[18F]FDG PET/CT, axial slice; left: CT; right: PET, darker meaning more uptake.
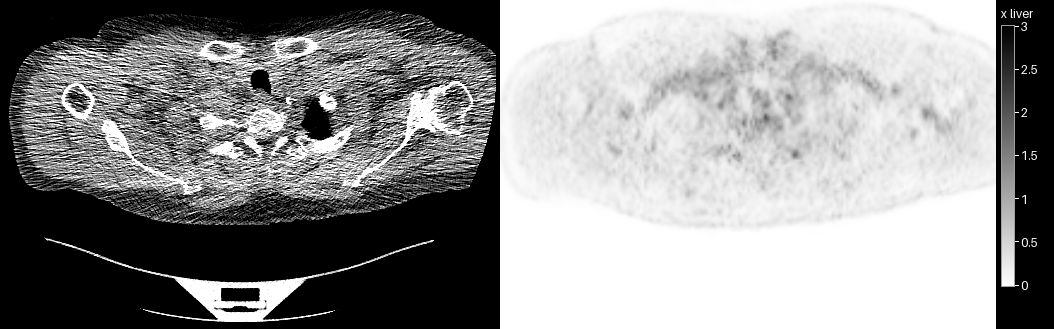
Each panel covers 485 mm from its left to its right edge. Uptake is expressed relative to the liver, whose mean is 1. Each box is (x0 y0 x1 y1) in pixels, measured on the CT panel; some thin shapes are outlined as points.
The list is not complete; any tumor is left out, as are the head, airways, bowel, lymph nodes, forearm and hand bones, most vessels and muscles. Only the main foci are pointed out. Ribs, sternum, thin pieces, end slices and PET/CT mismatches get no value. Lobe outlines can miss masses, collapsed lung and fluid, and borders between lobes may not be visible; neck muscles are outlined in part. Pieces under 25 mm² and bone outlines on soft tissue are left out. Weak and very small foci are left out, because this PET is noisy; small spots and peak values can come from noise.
Level of the thoracic inlet.
Upper lobe of the left lung at (305 110 315 124). The left lobe of the thyroid is at (262 59 282 85), about 0.6 x liver. The right lobe of the thyroid is at (235 60 261 84), about 0.8 x liver. Left paraspinal muscles, (272 154 303 187), about 0.4 x liver. The right paraspinal muscles are at (229 152 260 185), about 0.4 x liver. Left clavicle, (275 37 319 59), about 0.5 x liver. Right clavicle, (198 41 242 60), about 0.4 x liver. The left humerus is at (422 81 472 134), about 0.4 x liver. Right humerus (61 82 94 120): about 0.3 x liver. The left scapula is at outline 419,92 422,95 421,110 435,130 418,129 381,167 366,175 358,185 350,184 365,169 378,164 399,147 404,138 410,99, about 0.3 x liver. Right scapula outline 108,119 123,134 138,162 165,175 181,177 189,187 198,188 186,192 178,184 138,165 125,153 111,149 101,130 103,122: about 0.4 x liver. The vertebrae (parts of two levels) are at (249 109 282 132) and (246 140 261 155) and (287 146 305 157) and (230 147 242 157), about 1.2 x liver. The right ribs are at (199 115 219 128) and (221 120 244 125) and (210 142 232 154). Left ribs at (320 94 336 107) and (296 128 350 152).